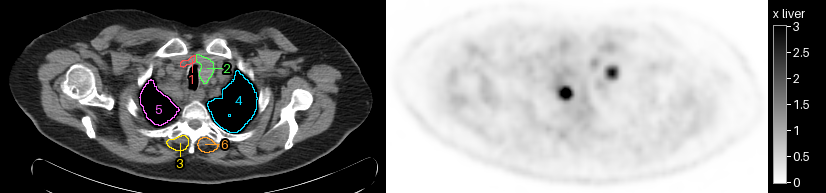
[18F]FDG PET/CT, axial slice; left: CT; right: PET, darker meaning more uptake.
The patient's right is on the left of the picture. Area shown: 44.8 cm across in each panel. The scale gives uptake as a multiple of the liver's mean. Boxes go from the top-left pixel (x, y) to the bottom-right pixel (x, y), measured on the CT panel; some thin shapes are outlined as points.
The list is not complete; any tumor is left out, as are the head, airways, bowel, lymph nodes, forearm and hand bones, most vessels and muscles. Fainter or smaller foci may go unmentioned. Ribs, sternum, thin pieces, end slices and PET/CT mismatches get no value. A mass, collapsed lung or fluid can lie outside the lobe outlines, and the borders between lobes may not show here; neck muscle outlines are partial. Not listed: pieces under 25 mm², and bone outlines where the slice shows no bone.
Lower neck and top of the chest.
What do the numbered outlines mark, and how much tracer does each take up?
1: right thyroid lobe
2: left thyroid lobe
3: right deep back muscles, mean uptake 0.5 times the liver's
4: left upper lobe, mean uptake 0.3 times the liver's
5: right upper lobe, mean uptake 0.4 times the liver's
6: left deep back muscles, mean uptake 0.4 times the liver's
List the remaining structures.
Left clavicle: (207, 39) to (232, 58); mean uptake 0.8 times the liver's
Right clavicle: (153, 39) to (186, 57); mean uptake 0.8 times the liver's
Left humerus: (304, 89) to (312, 99)
Right humerus: (61, 65) to (95, 100); mean uptake 0.4 times the liver's
Left scapula: (280, 89) to (312, 147); mean uptake 0.5 times the liver's
Right scapula: (79, 90) to (113, 108) and (81, 117) to (94, 136); mean uptake 0.6 times the liver's
Vertebrae (parts of two levels): (183, 101) to (206, 118) and outline (184, 122) (193, 133) (202, 126) (203, 122) (220, 139) (216, 141) (206, 134) (188, 133) (170, 138) (170, 132) and (189, 135) to (198, 152)
Right ribs: (138, 68) to (151, 86) and (128, 100) to (136, 115) and (145, 122) to (179, 136)
Left ribs: (239, 61) to (253, 79) and (258, 92) to (268, 111) and outline (209, 120) (220, 130) (229, 134) (251, 133) (249, 136) (239, 140) (221, 138) (210, 126)
Focal uptake in the lower neck or upper chest, right of the midline, next to the right upper lobe, at (171, 85) to (187, 100): peak over 3 x liver, where the scale ends. Focal uptake in the lower neck or upper chest, left of the midline, next to the left upper lobe, at (220, 66) to (231, 79): peak over 3 x liver, where the scale ends.